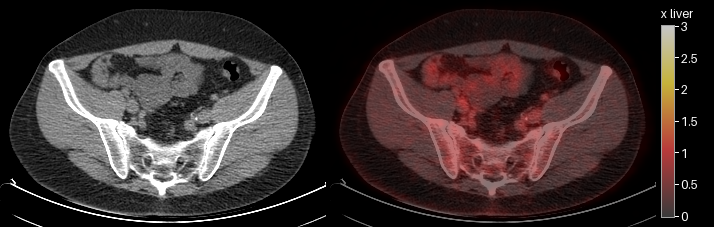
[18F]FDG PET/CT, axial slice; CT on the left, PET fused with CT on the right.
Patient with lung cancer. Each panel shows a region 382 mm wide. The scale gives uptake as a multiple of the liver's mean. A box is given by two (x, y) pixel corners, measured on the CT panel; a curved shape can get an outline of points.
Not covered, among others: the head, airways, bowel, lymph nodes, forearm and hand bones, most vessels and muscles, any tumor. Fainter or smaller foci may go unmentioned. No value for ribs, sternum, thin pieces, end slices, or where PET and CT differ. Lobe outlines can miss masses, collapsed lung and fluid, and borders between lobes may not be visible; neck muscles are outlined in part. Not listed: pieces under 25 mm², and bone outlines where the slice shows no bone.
Pelvic level.
| Structure | Location | Uptake |
|---|---|---|
| left iliac artery | (211, 95)-(217, 100) | - |
| right iliac artery | (122, 89)-(128, 97) | - |
| left iliac vein | (197, 110)-(210, 122) | - |
| right iliac vein | (126, 100)-(137, 113) | - |
| left deep back muscles | (172, 185)-(191, 195) | - |
| right deep back muscles | (132, 178)-(156, 192) | mean uptake 0.2 times the liver's |
| left gluteus maximus | (207, 156)-(267, 191) | mean uptake 0.2 times the liver's |
| right gluteus maximus | (68, 152)-(118, 185) | mean uptake 0.2 times the liver's |
| left gluteus medius | outline (288, 88) (291, 89) (295, 102) (294, 126) (288, 140) (278, 147) (251, 151) (225, 161) (228, 148) (240, 135) (259, 127) (274, 115) | mean uptake 0.2 times the liver's |
| right gluteus medius | (36, 85)-(103, 156) | mean uptake 0.3 times the liver's |
| left gluteus minimus | outline (280, 78) (286, 89) (273, 115) (257, 127) (242, 129) (264, 111) (271, 91) | mean uptake 0.2 times the liver's |
| right gluteus minimus | outline (51, 77) (57, 83) (65, 102) (88, 124) (60, 111) (52, 94) | - |
| left iliopsoas | (211, 73)-(267, 121) | mean uptake 0.2 times the liver's |
| right iliopsoas | (71, 77)-(125, 118) | mean uptake 0.3 times the liver's |
| left ilium | outline (273, 66) (278, 67) (281, 73) (262, 113) (232, 132) (216, 170) (208, 179) (202, 180) (200, 172) (207, 145) (213, 135) (213, 127) (238, 118) (252, 106) | mean uptake 0.5 times the liver's |
| right ilium | outline (55, 60) (62, 61) (78, 101) (99, 117) (117, 122) (115, 129) (125, 150) (125, 177) (120, 177) (110, 164) (97, 126) (77, 113) (66, 101) (58, 80) (49, 69) (49, 64) | mean uptake 0.6 times the liver's |
| sacrum | (117, 123)-(212, 195) | mean uptake 0.5 times the liver's |